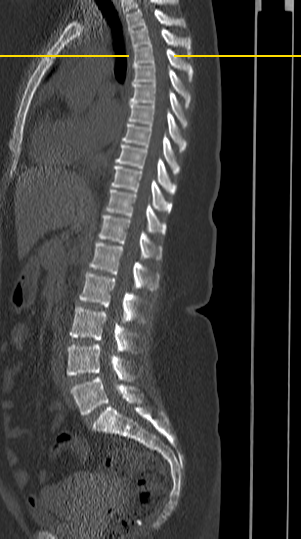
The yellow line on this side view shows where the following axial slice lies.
The line runs through the body of T4.
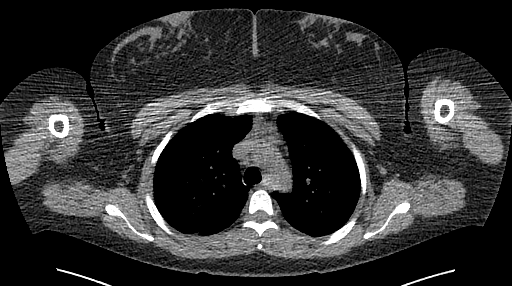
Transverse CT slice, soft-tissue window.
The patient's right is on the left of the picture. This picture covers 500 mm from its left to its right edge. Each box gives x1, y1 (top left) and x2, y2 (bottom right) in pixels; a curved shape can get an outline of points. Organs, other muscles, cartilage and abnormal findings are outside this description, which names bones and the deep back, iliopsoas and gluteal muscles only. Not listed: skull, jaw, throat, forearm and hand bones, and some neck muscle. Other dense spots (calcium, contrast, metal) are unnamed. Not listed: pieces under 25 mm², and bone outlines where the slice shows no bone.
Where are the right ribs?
At x1=191 y1=108 x2=211 y2=121 and x1=152 y1=134 x2=168 y2=163 and x1=147 y1=199 x2=171 y2=233.
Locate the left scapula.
At x1=365 y1=202 x2=409 y2=237.
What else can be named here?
Right humerus: x1=48 y1=114 x2=68 y2=137
T4 vertebra: x1=249 y1=190 x2=271 y2=213 and x1=243 y1=221 x2=277 y2=233
Right deep back muscles: x1=229 y1=230 x2=257 y2=249
Left ribs: x1=298 y1=107 x2=319 y2=118 and x1=355 y1=153 x2=365 y2=192 and x1=323 y1=222 x2=353 y2=243
Sternum: x1=237 y1=98 x2=271 y2=113
Left humerus: x1=434 y1=98 x2=454 y2=122
Right scapula: x1=106 y1=205 x2=152 y2=239
Left deep back muscles: x1=263 y1=230 x2=291 y2=250